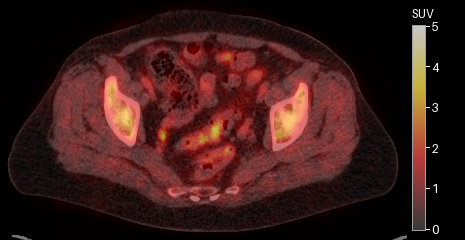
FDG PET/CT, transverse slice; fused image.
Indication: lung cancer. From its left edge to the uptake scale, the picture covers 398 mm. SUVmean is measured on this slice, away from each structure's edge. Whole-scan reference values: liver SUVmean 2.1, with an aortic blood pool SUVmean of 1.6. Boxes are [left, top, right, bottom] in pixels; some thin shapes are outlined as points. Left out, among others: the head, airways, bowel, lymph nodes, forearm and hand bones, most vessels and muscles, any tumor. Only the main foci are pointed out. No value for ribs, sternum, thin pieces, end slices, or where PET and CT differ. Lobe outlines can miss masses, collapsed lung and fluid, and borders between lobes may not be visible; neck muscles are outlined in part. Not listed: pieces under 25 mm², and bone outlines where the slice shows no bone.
Pelvis.
The left external iliac or femoral artery is at [261, 81, 269, 89]. Right external iliac artery: [141, 76, 149, 86]. Left external iliac or femoral vein at [256, 88, 265, 101]. Right external iliac vein at [147, 85, 155, 98]. Left gluteus maximus outline 350,145 345,168 334,177 298,184 261,200 244,197 244,192 255,182 287,165 309,164: SUVmean about 0.8. The right gluteus maximus is at outline 56,138 126,162 154,179 165,190 168,200 155,201 118,181 65,168 56,155 53,143, SUVmean about 0.8. Left gluteus medius, [293, 84, 352, 158], SUVmean about 1.0. The right gluteus medius is at [53, 79, 91, 144], SUVmean about 0.9. Left gluteus minimus outline 319,81 325,84 320,124 309,140 295,146 309,121 313,88: SUVmean about 0.9. Right gluteus minimus [82, 73, 114, 138]: SUVmean about 0.9. The left iliopsoas is at [264, 64, 312, 101], SUVmean about 0.9. Right iliopsoas [105, 61, 145, 101]: SUVmean about 0.9. Left ilium and acetabulum, [270, 84, 308, 151], SUVmean about 2.4. The right ilium is at [104, 76, 138, 146], SUVmean about 2.4. Sacrum at [169, 187, 220, 200] and [226, 185, 238, 192].